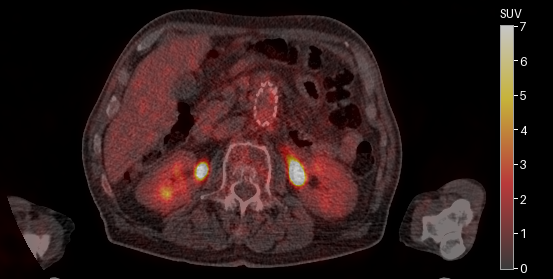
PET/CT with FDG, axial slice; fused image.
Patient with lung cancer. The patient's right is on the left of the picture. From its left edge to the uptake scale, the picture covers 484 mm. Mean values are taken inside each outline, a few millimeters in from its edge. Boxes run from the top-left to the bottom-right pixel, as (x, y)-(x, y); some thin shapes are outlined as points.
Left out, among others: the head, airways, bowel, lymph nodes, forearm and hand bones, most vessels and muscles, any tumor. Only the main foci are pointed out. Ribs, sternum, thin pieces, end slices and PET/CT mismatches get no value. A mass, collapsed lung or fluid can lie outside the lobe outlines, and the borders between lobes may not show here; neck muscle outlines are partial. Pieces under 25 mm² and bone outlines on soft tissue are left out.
The slice passes through the abdomen.
| Structure | Location | Uptake |
|---|---|---|
| gallbladder | (175, 73)-(195, 98) | SUVmean 0.4 |
| left kidney | (298, 157)-(357, 218) | SUVmean 1.6 |
| right kidney | (136, 151)-(198, 209) | SUVmean 1.9 |
| liver | (104, 34)-(211, 181) | SUVmean 1.1 |
| pancreas | (201, 100)-(231, 121) | SUVmean 1.1 |
| aorta | (256, 96)-(274, 121) | - |
| inferior vena cava | (213, 116)-(243, 138) | SUVmean 0.9 |
| left deep back muscles | (249, 208)-(308, 249) | SUVmean 0.5 |
| right deep back muscles | (169, 203)-(234, 247) | SUVmean 0.4 |
| left psoas | (275, 157)-(285, 190) | - |
| right psoas | (209, 157)-(215, 182) | - |
| left humerus | (419, 199)-(474, 242) | SUVmean 0.2 |
| right humerus | (25, 233)-(49, 255) | - |
| vertebrae (parts of two levels) | (201, 142)-(280, 215) and (230, 200)-(234, 207) | SUVmean 1.2 |
| right ribs | (95, 141)-(99, 148) and (102, 176)-(110, 193) | - |
On PET there is increased uptake at (288, 157)-(305, 185), in or next to the left kidney (peak above SUV 7, the top of the scale). Increased uptake in or close to the right kidney lies at (195, 162)-(208, 180); peak above SUV 7, the top of the scale.